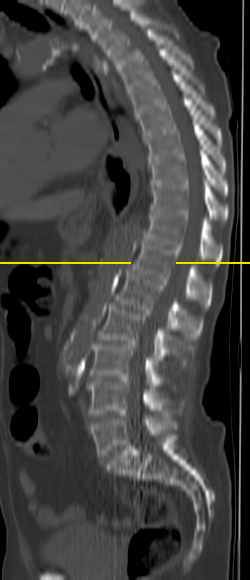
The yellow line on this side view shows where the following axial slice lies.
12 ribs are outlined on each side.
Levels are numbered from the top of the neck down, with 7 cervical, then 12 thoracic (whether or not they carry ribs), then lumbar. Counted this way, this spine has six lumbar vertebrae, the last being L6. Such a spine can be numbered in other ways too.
The line crosses the L1 vertebral body.
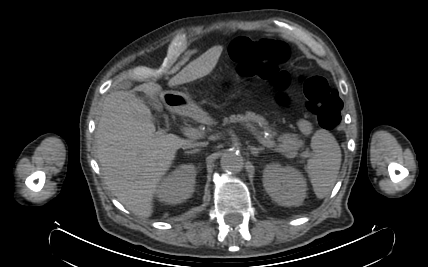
Transverse CT slice, soft-tissue window.
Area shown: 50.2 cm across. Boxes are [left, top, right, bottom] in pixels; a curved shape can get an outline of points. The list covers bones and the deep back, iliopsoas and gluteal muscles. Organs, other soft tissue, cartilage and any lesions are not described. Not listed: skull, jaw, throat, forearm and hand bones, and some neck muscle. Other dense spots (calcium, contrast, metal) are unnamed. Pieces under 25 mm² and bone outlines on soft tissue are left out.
| Structure | Location |
|---|---|
| part of T12 | [230, 247, 237, 250] |
| L1 | [215, 178, 250, 240] |
| left rib 8 | [340, 81, 346, 93] |
| left rib 9 | [345, 114, 349, 123] |
| left rib 10 | [348, 140, 353, 150] |
| left rib 11 | [331, 182, 340, 196] |
| left rib 12 | [290, 218, 308, 224] |
| right rib 8 | [100, 81, 110, 93] |
| right rib 9 | [89, 120, 93, 131] |
| right rib 10 | [91, 160, 97, 172] |
| right rib 11 | [113, 201, 127, 212] |
| right rib 12 | [152, 223, 169, 228] |
| left humerus | [388, 163, 407, 182] |
| right humerus | [26, 171, 44, 191] |
| left paraspinal muscles | [244, 224, 290, 248] |
| right paraspinal muscles | [164, 226, 225, 246] |